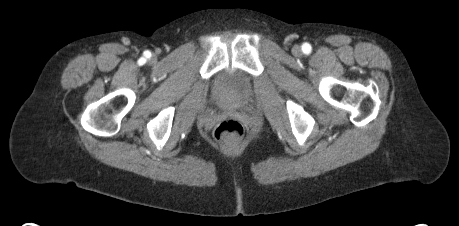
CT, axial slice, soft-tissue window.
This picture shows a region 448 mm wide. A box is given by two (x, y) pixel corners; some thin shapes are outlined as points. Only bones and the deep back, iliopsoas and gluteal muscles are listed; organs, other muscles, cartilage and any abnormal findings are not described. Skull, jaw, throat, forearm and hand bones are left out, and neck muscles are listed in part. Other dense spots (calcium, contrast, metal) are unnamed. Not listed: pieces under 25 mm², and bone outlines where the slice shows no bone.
The slice passes through the pelvis.
Anatomy:
Left pubic bone: (232, 34)-(262, 76)
Left ischium: (287, 100)-(314, 145)
Right pubic bone: (200, 37)-(228, 79)
Right ischium: (147, 108)-(174, 148)
Left femur: (318, 76)-(380, 125)
Right femur: (81, 88)-(135, 135)
Left gluteus maximus: (256, 126)-(380, 184)
Right gluteus maximus: (86, 138)-(214, 185)
Left iliopsoas: (312, 48)-(342, 74)
Right iliopsoas: (113, 61)-(137, 85)